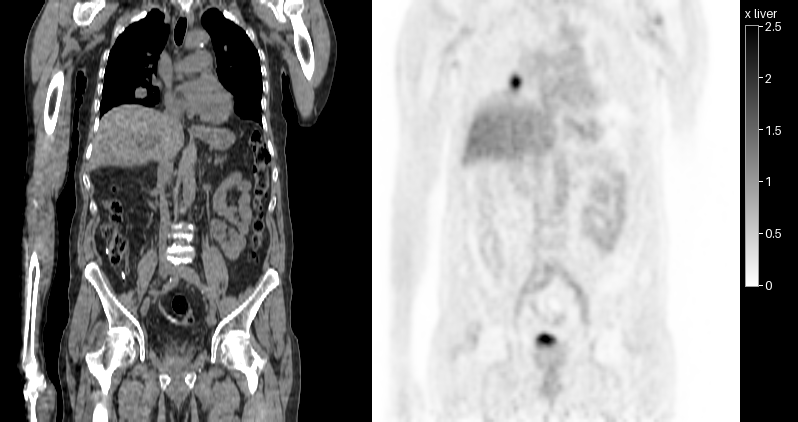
18F-FDG PET/CT, coronal view; CT on the left, PET in inverted gray scale on the right.
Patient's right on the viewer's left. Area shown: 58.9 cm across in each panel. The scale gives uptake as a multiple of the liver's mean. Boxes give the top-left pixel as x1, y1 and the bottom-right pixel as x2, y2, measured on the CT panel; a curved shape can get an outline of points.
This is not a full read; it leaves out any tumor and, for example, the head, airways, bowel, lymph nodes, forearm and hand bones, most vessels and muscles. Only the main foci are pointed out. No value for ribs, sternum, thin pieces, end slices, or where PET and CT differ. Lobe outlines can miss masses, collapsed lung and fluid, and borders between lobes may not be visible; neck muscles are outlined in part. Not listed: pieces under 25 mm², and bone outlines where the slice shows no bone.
The plane lies in the middle of the trunk.
On this slice:
Liver: x1=89 y1=103 x2=184 y2=168; mean uptake on this slice 1.0 times the whole liver's mean
Left lower lobe: x1=241 y1=116 x2=261 y2=124
Right lower lobe: x1=100 y1=106 x2=110 y2=115 and x1=143 y1=103 x2=154 y2=105
Right middle lobe: x1=100 y1=78 x2=135 y2=108 and x1=140 y1=84 x2=158 y2=102; mean uptake 0.3 times the liver's
Left upper lobe: x1=201 y1=9 x2=261 y2=118; mean uptake 0.2 times the liver's
Right upper lobe: x1=105 y1=9 x2=168 y2=80; mean uptake 0.3 times the liver's
Pancreas: x1=215 y1=153 x2=227 y2=165
Stomach: x1=196 y1=128 x2=235 y2=149; mean uptake 0.6 times the liver's
Myocardium: outline 216,91 223,91 224,94 229,94 232,112 226,121 202,121 199,116 219,116 223,112 224,103 220,96 216,96; mean uptake 0.3 times the liver's
Left atrium: x1=177 y1=78 x2=212 y2=112; mean uptake 0.7 times the liver's
Right atrium: x1=164 y1=91 x2=181 y2=112; mean uptake 0.8 times the liver's
Left ventricle: x1=201 y1=94 x2=223 y2=115; mean uptake 0.5 times the liver's
Aorta: x1=180 y1=150 x2=195 y2=205 and x1=185 y1=31 x2=208 y2=46; mean uptake 0.6 times the liver's
Left iliac artery: outline 199,284 205,284 205,287 207,288 209,296 211,297 215,306 214,315 212,312 210,312 210,300 207,299 204,293 202,293
Right iliac artery: x1=163 y1=278 x2=176 y2=290 and x1=150 y1=288 x2=160 y2=296
Left iliac vein: x1=172 y1=266 x2=198 y2=283
Left external iliac vein: x1=207 y1=313 x2=215 y2=324
Right iliac vein: x1=158 y1=263 x2=170 y2=277 and x1=141 y1=300 x2=149 y2=315
Inferior vena cava: x1=158 y1=147 x2=172 y2=183 and x1=161 y1=188 x2=168 y2=243 and x1=163 y1=109 x2=181 y2=124; mean uptake 0.8 times the liver's
Portal and splenic vein: x1=208 y1=156 x2=211 y2=162
Pulmonary artery: x1=174 y1=53 x2=209 y2=74; mean uptake 0.7 times the liver's
Left gluteus medius: x1=271 y1=291 x2=283 y2=343; mean uptake 0.2 times the liver's
Right gluteus medius: x1=68 y1=288 x2=89 y2=349; mean uptake 0.2 times the liver's
Left gluteus minimus: x1=254 y1=297 x2=270 y2=346; mean uptake 0.2 times the liver's
Right gluteus minimus: x1=88 y1=284 x2=102 y2=343; mean uptake 0.3 times the liver's
Left iliopsoas: outline 205,244 208,244 209,247 214,247 221,256 226,272 227,297 237,297 238,294 246,291 247,288 251,288 252,284 255,284 261,278 258,287 251,296 241,305 238,305 237,308 233,308 232,312 229,312 224,318 220,315 218,306 210,296 207,287 203,258 and x1=242 y1=378 x2=249 y2=390; mean uptake 0.2 times the liver's
Right iliopsoas: outline 150,250 154,250 154,265 148,287 137,303 135,315 130,315 128,309 124,308 122,303 115,299 111,291 108,290 107,281 117,294 127,294 128,291 134,291 139,263 145,253 149,253 and x1=110 y1=375 x2=116 y2=387; mean uptake 0.3 times the liver's
Left ilium and acetabulum: outline 268,269 274,269 278,275 278,283 265,294 259,303 248,328 248,337 245,337 244,340 240,340 239,337 232,337 224,346 218,346 215,350 214,362 211,362 211,344 216,328 223,319 231,316 235,309 238,309 242,303 245,303 255,293; mean uptake 0.2 times the liver's
Left inferior pubic (ischiopubic) ramus: x1=185 y1=372 x2=195 y2=387
Right ilium and acetabulum: outline 89,263 95,263 107,290 110,291 121,306 127,309 129,315 138,322 143,334 143,358 140,358 138,343 131,343 130,340 125,340 124,337 111,337 111,334 108,333 108,319 103,303 94,284 88,280 85,274 85,269; mean uptake 0.2 times the liver's
Right pubic bone: x1=160 y1=375 x2=169 y2=390
Left femur: x1=221 y1=338 x2=264 y2=393; mean uptake 0.1 times the liver's
Right femur: x1=86 y1=334 x2=135 y2=421; mean uptake 0.2 times the liver's
Left humerus: x1=284 y1=0 x2=313 y2=80; mean uptake 0.1 times the liver's
Right humerus: x1=44 y1=72 x2=62 y2=133; mean uptake 0.2 times the liver's
Left scapula: x1=261 y1=0 x2=286 y2=21; mean uptake 0.3 times the liver's
Right scapula: x1=74 y1=0 x2=105 y2=24; mean uptake 0.2 times the liver's
Vertebrae (parts of two levels): x1=178 y1=0 x2=191 y2=8 and x1=182 y1=234 x2=187 y2=237
Right ribs: x1=131 y1=13 x2=145 y2=21 and x1=114 y1=28 x2=123 y2=37 and x1=104 y1=50 x2=108 y2=58 and x1=99 y1=69 x2=104 y2=77 and x1=98 y1=84 x2=101 y2=93 and x1=95 y1=100 x2=99 y2=112 and x1=95 y1=119 x2=98 y2=130 and x1=87 y1=144 x2=91 y2=158 and x1=84 y1=175 x2=88 y2=187 and x1=90 y1=203 x2=94 y2=208
Left ribs: x1=224 y1=13 x2=237 y2=24 and x1=246 y1=31 x2=253 y2=40 and x1=259 y1=50 x2=264 y2=58 and x1=261 y1=66 x2=265 y2=74 and x1=262 y1=81 x2=267 y2=93 and x1=262 y1=100 x2=265 y2=108 and x1=262 y1=119 x2=266 y2=130 and x1=268 y1=141 x2=272 y2=155 and x1=273 y1=169 x2=277 y2=180 and x1=269 y1=197 x2=275 y2=208
A focus of increased uptake lies in the right lung field, in or next to the right upper lobe, at x1=139 y1=75 x2=148 y2=90; peak above 2.5 times the liver's mean, the top of the scale.
There is increased uptake at x1=167 y1=334 x2=179 y2=343 (peak above 2.5 times the liver's mean, the top of the scale).